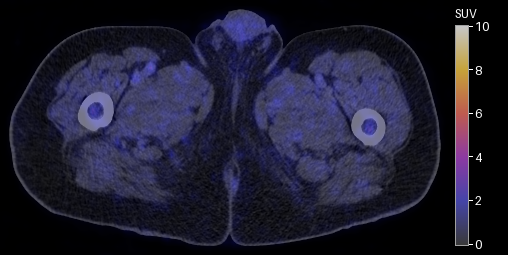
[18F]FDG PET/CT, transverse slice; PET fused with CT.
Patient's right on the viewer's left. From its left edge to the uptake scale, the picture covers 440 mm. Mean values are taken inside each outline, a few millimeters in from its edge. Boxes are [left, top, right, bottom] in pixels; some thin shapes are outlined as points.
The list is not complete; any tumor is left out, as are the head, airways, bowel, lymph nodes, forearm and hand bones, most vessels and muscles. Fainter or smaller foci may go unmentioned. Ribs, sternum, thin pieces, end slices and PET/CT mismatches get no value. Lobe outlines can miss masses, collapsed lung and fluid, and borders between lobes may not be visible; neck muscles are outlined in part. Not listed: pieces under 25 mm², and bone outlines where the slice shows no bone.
Upper thighs.
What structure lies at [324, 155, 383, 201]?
Left gluteus maximus, SUVmean 0.6.
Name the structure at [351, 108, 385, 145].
Left femur, SUVmean 1.1.
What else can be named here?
Right femur: [78, 92, 113, 130]; SUVmean 1.2
Right gluteus maximus: [72, 145, 160, 197]; SUVmean 0.7